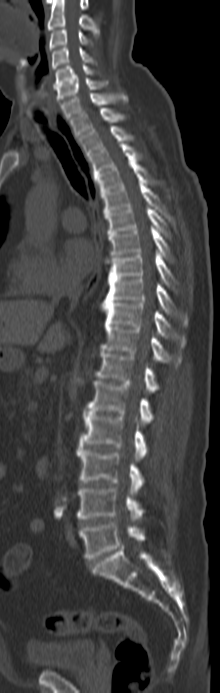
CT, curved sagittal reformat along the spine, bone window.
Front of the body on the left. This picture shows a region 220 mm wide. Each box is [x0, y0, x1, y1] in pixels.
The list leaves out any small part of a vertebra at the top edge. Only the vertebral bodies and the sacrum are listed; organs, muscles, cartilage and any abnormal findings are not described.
Vertebral levels from the top down:
C2: [48, 0, 65, 29] (cut by the top edge)
C3: [50, 30, 66, 45]
C4: [53, 50, 68, 65]
C5: [56, 69, 73, 83]
C6: [57, 81, 78, 98]
C7: [62, 99, 80, 115]
T1: [71, 115, 89, 133]
T2: [80, 132, 101, 151]
T3: [92, 152, 111, 170]
T4: [97, 171, 120, 191]
T5: [104, 191, 128, 209]
T6: [109, 211, 134, 231]
T7: [110, 234, 139, 254]
T8: [111, 258, 142, 278]
T9: [110, 279, 142, 299]
T10: [107, 303, 142, 326]
T11: [109, 327, 137, 350]
T12: [100, 354, 133, 379]
L1: [92, 382, 127, 410]
L2: [86, 416, 122, 443]
L3: [81, 450, 117, 479]
L4: [78, 489, 114, 518]
L5: [81, 525, 118, 557]
Sacrum and coccyx: [92, 546, 187, 674]